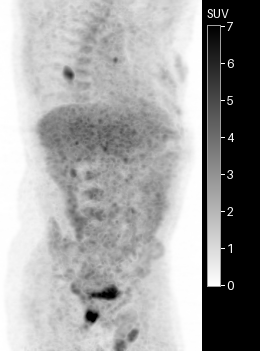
MIP of an FDG PET scan, seen from 45° right of the front (right anterior oblique), shoulders to thighs, in inverted gray scale.
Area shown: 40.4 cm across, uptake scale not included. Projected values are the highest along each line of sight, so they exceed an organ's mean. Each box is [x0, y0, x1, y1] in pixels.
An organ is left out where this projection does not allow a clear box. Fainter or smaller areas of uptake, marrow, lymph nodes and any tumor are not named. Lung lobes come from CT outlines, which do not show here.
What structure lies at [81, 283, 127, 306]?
Urinary bladder, peak above SUV 7, the top of the scale.
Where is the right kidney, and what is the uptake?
At [42, 144, 86, 200]; peak SUV 4.5 in this picture.
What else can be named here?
Liver: [34, 102, 173, 168]; projected value about SUV 3.4
Focal uptake in the right lung field, in or next to the right lower lobe, at [63, 67, 74, 80]: peak SUV 5.9 in this picture. Focal uptake in the region below the hip bones, left of the midline, at [127, 329, 138, 341]: peak SUV 4.6 in this picture. There is a focus of increased uptake in the region below the hip bones, near the midline (peak SUV 4.6 in this picture), at [115, 340, 124, 350].
Further areas of uptake project over the abdomen or pelvis at [83, 308, 100, 324]; peak above SUV 7, the top of the scale.